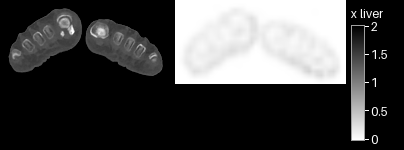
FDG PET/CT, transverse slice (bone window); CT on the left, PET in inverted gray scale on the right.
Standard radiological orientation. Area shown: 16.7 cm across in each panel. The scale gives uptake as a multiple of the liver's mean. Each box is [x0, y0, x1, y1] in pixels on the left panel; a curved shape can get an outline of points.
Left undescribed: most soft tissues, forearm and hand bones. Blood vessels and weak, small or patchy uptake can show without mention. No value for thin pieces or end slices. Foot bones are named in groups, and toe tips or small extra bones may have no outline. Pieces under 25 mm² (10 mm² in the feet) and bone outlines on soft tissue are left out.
Ankle or foot level.
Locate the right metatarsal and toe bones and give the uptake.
At [22, 24, 53, 51] and [57, 13, 74, 37] and [12, 50, 19, 60]; about 0.1 x liver.
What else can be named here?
Left metatarsal and toe bones: [112, 32, 145, 55] and [91, 24, 108, 40] and [149, 53, 157, 63]; about 0.1 x liver